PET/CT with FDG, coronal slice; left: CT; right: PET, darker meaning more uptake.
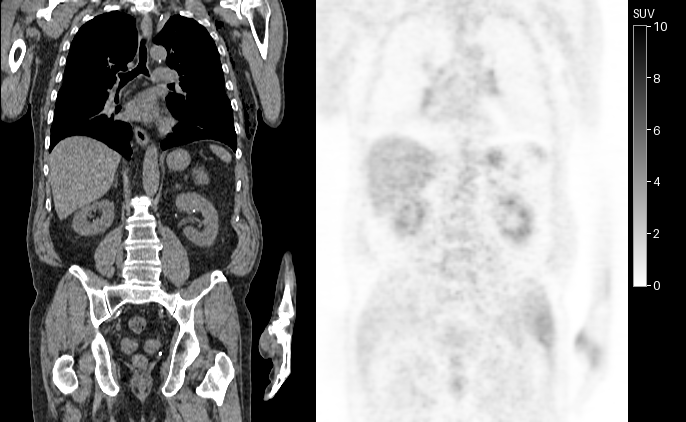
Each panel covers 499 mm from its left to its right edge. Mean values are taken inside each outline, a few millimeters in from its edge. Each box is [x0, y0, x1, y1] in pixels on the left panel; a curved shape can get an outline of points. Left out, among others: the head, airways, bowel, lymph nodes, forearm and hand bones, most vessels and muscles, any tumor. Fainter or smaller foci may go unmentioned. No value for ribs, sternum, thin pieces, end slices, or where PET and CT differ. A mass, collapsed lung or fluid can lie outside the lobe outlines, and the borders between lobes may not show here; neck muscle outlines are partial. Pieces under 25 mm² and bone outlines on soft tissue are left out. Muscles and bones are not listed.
The plane lies in the middle of the trunk.
Left adrenal gland: [175, 184, 179, 187]. The right adrenal gland is at [112, 173, 116, 187]. Left kidney [175, 191, 217, 245]: SUVmean 2.5. The right kidney is at [72, 199, 114, 235], SUVmean 2.4. Liver [49, 137, 120, 218]: SUVmean 2.1. Left lower lobe, [160, 94, 235, 149], SUVmean 0.3. The right lower lobe is at [49, 75, 130, 155] and [115, 109, 118, 112], SUVmean 0.3. Right middle lobe: [55, 101, 59, 108]. The left upper lobe is at [154, 15, 224, 113], SUVmean 0.4. The right upper lobe is at [63, 11, 137, 85], SUVmean 0.4. The pancreas is at [193, 169, 208, 183], SUVmean 1.2. The spleen is at [209, 144, 231, 160], SUVmean 1.6. Stomach [166, 148, 189, 170]: SUVmean 2.7. Myocardium at [160, 118, 173, 132]. Left atrium, [124, 92, 158, 121], SUVmean 1.5. The aorta is at [143, 143, 158, 194] and [150, 47, 166, 59], SUVmean 1.9. The portal and splenic vein is at [191, 167, 196, 173]. Pulmonary artery, [154, 69, 175, 82] and [110, 90, 116, 98], SUVmean 1.6.